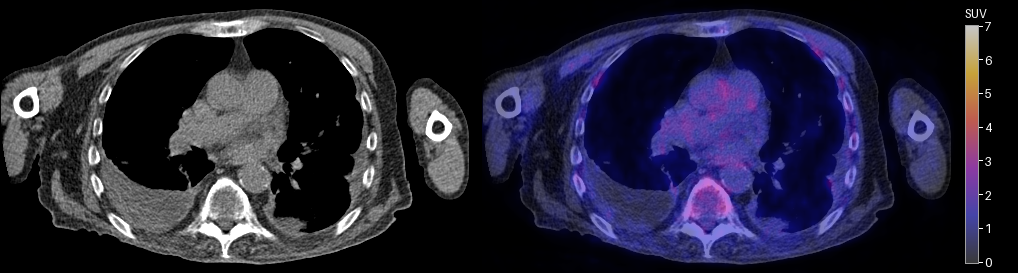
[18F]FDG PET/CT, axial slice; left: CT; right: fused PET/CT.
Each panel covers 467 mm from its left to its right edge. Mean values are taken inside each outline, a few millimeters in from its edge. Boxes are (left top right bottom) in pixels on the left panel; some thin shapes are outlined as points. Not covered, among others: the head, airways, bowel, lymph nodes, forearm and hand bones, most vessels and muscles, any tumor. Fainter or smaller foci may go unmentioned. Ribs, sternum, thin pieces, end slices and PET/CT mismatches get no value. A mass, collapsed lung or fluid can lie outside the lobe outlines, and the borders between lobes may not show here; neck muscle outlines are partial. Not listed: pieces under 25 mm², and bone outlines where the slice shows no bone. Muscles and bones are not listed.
The slice passes through the chest.
| Structure | Location | Uptake |
|---|---|---|
| lower lobe of the left lung | (272 150 351 230) and (284 164 290 173) | mean SUV 0.7 |
| lower lobe of the right lung | (113 147 213 188) and (106 150 113 157) | mean SUV 0.6 |
| middle lobe of the right lung | (152 117 179 146) | - |
| upper lobe of the left lung | (244 30 362 160) | mean SUV 0.5 |
| upper lobe of the right lung | (103 34 233 156) | mean SUV 0.4 |
| left atrium | (229 133 254 155) | - |
| aorta | (208 73 242 106) and (238 164 271 192) | mean SUV 1.6 |
| pulmonary artery | outline 252,70 267,70 276,77 277,95 273,103 244,116 228,132 208,141 199,144 184,141 184,131 207,124 243,103 246,95 244,79 | mean SUV 1.7 |